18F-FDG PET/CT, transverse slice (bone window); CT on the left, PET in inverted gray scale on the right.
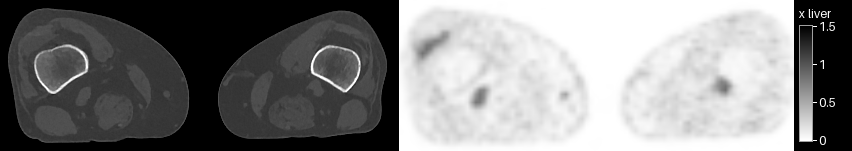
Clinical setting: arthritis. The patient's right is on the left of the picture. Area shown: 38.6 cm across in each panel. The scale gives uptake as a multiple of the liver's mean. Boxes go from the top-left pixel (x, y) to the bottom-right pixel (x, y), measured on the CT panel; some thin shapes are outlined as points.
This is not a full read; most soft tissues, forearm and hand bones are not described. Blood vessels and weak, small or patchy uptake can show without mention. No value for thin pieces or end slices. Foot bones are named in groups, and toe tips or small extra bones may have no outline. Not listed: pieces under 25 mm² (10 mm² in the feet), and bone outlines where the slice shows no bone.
Thighs.
Anatomy and uptake:
- Left femur: (310, 44) to (361, 90); mean uptake 0.1 times the liver's
- Right femur: (34, 42) to (88, 93); mean uptake 0.1 times the liver's